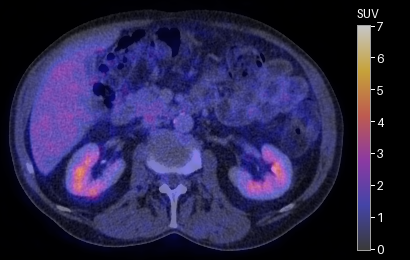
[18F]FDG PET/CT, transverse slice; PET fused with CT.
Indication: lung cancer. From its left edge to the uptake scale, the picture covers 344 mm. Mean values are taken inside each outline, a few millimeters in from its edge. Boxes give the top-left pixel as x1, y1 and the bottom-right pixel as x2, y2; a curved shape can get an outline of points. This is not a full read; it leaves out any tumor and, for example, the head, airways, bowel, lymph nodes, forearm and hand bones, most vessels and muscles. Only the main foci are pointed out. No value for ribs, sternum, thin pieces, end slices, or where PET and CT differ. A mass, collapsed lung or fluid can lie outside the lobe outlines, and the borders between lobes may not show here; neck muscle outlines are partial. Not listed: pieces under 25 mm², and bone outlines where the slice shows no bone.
Abdomen.
Anatomy and uptake:
Gallbladder: x1=85 y1=54 x2=97 y2=81
Left kidney: x1=228 y1=145 x2=292 y2=199; SUVmean about 2.3
Right kidney: x1=65 y1=143 x2=124 y2=196; SUVmean about 2.6
Liver: x1=30 y1=29 x2=120 y2=173; SUVmean about 1.9
Pancreas: x1=127 y1=89 x2=166 y2=116; SUVmean about 1.6
Aorta: x1=173 y1=112 x2=194 y2=131; SUVmean about 1.4
Inferior vena cava: x1=142 y1=117 x2=161 y2=125
Left deep back muscles: x1=181 y1=195 x2=246 y2=239; SUVmean about 0.7
Right deep back muscles: x1=98 y1=197 x2=166 y2=236; SUVmean about 0.7
Left psoas: x1=204 y1=152 x2=217 y2=185; SUVmean about 0.7
Right psoas: x1=131 y1=148 x2=144 y2=184; SUVmean about 0.8
Vertebra: outline 195,151 198,152 200,158 200,167 189,173 156,171 150,165 152,162 164,168 183,168 193,159 and outline 162,185 166,185 170,189 181,185 186,189 177,197 175,227 170,225 170,197 159,190
Right ribs: x1=27 y1=163 x2=32 y2=171 and x1=58 y1=206 x2=69 y2=210
Left rib: x1=281 y1=203 x2=294 y2=211
Increased uptake in or close to the right kidney lies at x1=77 y1=169 x2=83 y2=180; peak SUV 4.7 in this picture.